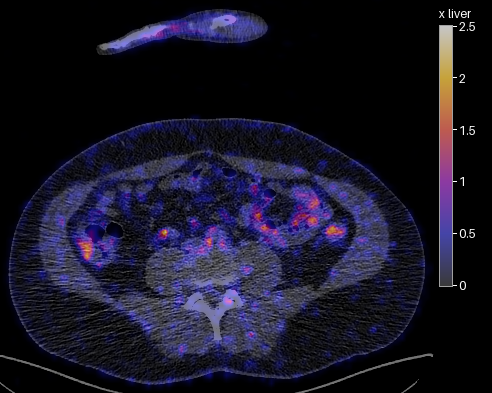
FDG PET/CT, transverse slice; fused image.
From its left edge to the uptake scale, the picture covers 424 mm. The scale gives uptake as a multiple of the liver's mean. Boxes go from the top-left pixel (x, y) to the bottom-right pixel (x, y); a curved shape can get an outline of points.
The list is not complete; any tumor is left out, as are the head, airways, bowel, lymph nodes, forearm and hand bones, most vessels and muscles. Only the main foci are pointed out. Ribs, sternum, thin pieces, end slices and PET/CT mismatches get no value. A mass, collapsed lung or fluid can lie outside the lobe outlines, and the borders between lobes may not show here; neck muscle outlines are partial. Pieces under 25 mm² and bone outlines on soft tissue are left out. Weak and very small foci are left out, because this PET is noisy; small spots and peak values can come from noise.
The slice passes through the abdomen.
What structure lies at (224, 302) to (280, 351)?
Left paraspinal muscles, about 0.2 x liver.
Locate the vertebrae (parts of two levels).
At (195, 278) to (231, 286) and (226, 289) to (242, 306) and (184, 293) to (202, 308) and outline (224, 298) (234, 302) (235, 306) (227, 308) (220, 316) (217, 321) (220, 338) (215, 338) (209, 316) (203, 311) (193, 309) (193, 306) (202, 299) (210, 312) (219, 310) (220, 302).
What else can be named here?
Right paraspinal muscles: (147, 310) to (209, 354); about 0.2 x liver
Left common iliac artery: (216, 230) to (226, 240)
Right common iliac artery: (207, 230) to (215, 238)
Right psoas muscle: (147, 247) to (185, 292); about 0.1 x liver
Left psoas muscle: (238, 242) to (279, 291); about 0.1 x liver